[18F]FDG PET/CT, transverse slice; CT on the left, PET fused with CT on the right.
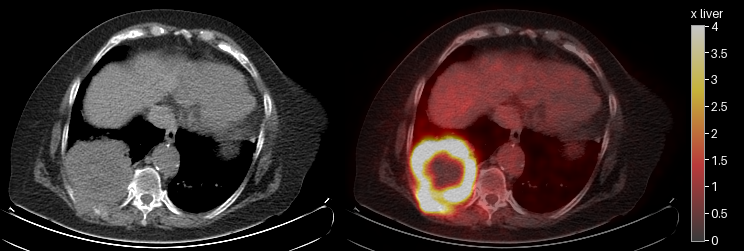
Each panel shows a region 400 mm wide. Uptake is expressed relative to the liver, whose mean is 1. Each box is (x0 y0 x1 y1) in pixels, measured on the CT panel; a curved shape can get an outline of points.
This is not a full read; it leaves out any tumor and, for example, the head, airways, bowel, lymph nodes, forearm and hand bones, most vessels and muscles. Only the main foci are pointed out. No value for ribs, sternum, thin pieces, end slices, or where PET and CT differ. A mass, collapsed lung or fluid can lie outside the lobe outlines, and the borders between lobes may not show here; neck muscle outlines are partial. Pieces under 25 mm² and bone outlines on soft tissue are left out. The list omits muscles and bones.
Lower chest and upper abdomen.
The liver is at (86 55 180 126), mean uptake on this slice 1.0 times the whole liver's mean. Left lower lobe (169 130 255 212): mean uptake 0.4 times the liver's. Right lower lobe (106 118 164 163) and outline 87,77 90,77 81,98 81,114 86,123 98,127 90,133 73,131 67,143 74,102 79,87: mean uptake 0.5 times the liver's. Right middle lobe at outline 117,47 126,47 126,49 119,58 109,60 88,76 96,64. Myocardium: (193 91 253 133). Right ventricle, (176 63 244 103), mean uptake 0.7 times the liver's. Aorta (152 143 180 174): mean uptake 0.9 times the liver's. The inferior vena cava is at (147 105 173 128), mean uptake 0.9 times the liver's.
An area of increased uptake lies in the chest, right of the midline, next to the right lower lobe, covering (64 134 133 213); peak above 4 times the liver's mean, the top of the scale.